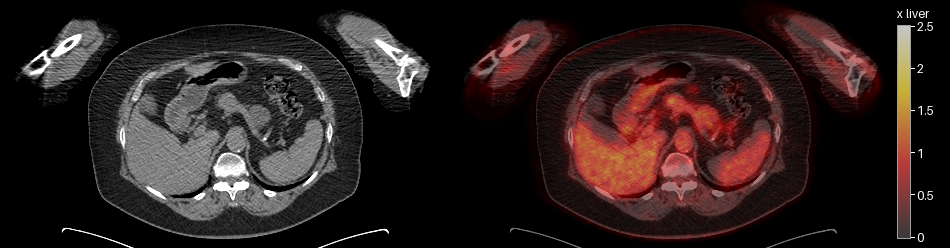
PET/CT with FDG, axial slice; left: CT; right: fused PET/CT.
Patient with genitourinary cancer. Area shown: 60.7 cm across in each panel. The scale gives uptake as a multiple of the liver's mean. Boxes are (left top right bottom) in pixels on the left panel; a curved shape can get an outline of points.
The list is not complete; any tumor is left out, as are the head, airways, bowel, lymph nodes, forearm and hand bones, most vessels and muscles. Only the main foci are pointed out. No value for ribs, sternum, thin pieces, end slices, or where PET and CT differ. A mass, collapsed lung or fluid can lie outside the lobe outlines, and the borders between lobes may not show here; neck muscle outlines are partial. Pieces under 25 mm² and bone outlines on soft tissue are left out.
Level of the lung bases and upper abdomen.
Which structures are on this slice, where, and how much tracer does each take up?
On this slice:
Gallbladder: (138 95 158 116); mean uptake 0.2 times the liver's
Liver: (126 105 220 193) and (184 61 215 77); mean uptake on this slice 1.0 times the whole liver's mean
Left lower lobe: outline 255,179 266,185 274,186 275,188 305,180 294,187 276,191 266,189
Right lower lobe: (176 190 202 196)
Pancreas: (218 93 267 125); mean uptake 1.0 times the liver's
Spleen: (257 120 322 182); mean uptake 0.7 times the liver's
Stomach: (171 60 248 111); mean uptake 0.6 times the liver's
Aorta: (227 133 244 151); mean uptake 0.9 times the liver's
Inferior vena cava: (207 138 216 147)
Portal and splenic vein: (192 126 204 136) and (279 139 284 148)
Left deep back muscles: (236 190 283 212); mean uptake 0.3 times the liver's
Right deep back muscles: (180 192 228 217); mean uptake 0.2 times the liver's
Left humerus: (397 58 418 96); mean uptake 0.2 times the liver's
Vertebrae (parts of two levels): (217 153 243 175) and (235 181 246 184) and (216 182 227 186) and outline 214,184 218,187 228,185 231,188 234,184 247,184 247,186 244,189 236,190 232,199 227,190 214,189; mean uptake 0.6 times the liver's
Right ribs: (120 128 124 148) and (148 187 165 199) and (195 193 204 199)
Left ribs: (316 88 323 100) and (327 124 331 142) and (303 172 317 186) and (264 190 275 195)